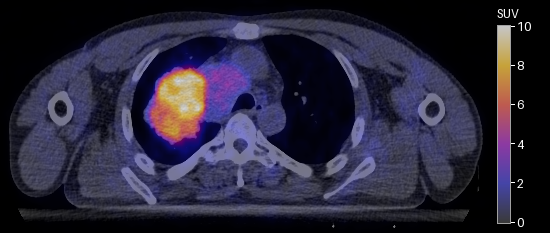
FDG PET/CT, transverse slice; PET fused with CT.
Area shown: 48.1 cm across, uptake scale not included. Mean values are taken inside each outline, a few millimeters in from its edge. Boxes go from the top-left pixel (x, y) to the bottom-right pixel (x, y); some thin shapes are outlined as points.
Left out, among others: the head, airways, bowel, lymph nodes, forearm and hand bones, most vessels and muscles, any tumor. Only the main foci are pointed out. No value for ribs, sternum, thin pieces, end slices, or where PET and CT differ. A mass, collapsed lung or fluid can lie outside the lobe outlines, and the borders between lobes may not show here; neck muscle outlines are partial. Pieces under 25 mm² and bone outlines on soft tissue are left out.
Thoracic level.
On this slice:
- Lower lobe of the left lung: (268, 132) to (339, 164); mean SUV 0.4
- Upper lobe of the left lung: (265, 35) to (353, 144); mean SUV 0.3
- Upper lobe of the right lung: outline (196, 38) (222, 38) (224, 44) (210, 54) (194, 47) (180, 48) (170, 54) (155, 71) (146, 93) (146, 107) (141, 112) (143, 123) (160, 149) (172, 157) (191, 156) (187, 161) (163, 164) (152, 159) (135, 136) (132, 127) (135, 91) (157, 55); mean SUV 0.5
- Aorta: (232, 46) to (268, 79) and (257, 103) to (285, 134); mean SUV 1.1
- Left paraspinal muscles: (245, 163) to (281, 187); mean SUV 0.9
- Right paraspinal muscles: (199, 160) to (235, 188); mean SUV 0.7
- Left humerus: (418, 93) to (444, 124); mean SUV 0.5
- Right humerus: (48, 91) to (72, 125); mean SUV 0.3
- Left scapula: outline (369, 156) (374, 161) (372, 171) (350, 181) (333, 194) (325, 196) (338, 188); mean SUV 0.9
- Right scapula: outline (124, 167) (128, 167) (148, 188) (155, 198) (154, 203) (149, 203) (130, 185) (122, 173); mean SUV 0.8
- Sternum: (232, 23) to (260, 38)
- Vertebrae (parts of two levels): (206, 114) to (275, 167) and (237, 168) to (242, 185); mean SUV 1.0
- Right ribs: (132, 51) to (156, 81) and (123, 109) to (131, 141) and outline (220, 131) (222, 141) (219, 144) (212, 145) (204, 157) (178, 178) (169, 176) (169, 169) (187, 160) and (135, 154) to (154, 174)
- Left ribs: (336, 54) to (358, 87) and (353, 118) to (362, 147) and outline (259, 132) (273, 146) (307, 166) (310, 171) (308, 174) (281, 165) (257, 142) and (326, 155) to (345, 174)
Increased uptake in the chest, right of the midline, next to the upper lobe of the right lung covers (147, 64) to (246, 146) (peak above the display maximum of SUV 10).